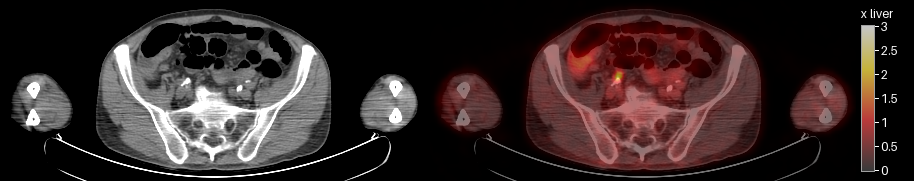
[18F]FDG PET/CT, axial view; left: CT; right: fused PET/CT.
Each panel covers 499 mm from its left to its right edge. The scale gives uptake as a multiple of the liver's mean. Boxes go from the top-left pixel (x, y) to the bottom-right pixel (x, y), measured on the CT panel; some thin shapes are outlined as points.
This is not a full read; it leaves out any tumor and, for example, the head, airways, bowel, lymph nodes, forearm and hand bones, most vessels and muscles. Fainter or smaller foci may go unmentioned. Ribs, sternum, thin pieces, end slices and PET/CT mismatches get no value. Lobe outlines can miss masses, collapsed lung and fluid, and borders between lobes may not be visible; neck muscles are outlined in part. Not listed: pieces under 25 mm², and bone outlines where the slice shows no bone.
Pelvis.
Left iliac artery at (244, 80) to (250, 87). Right iliac artery at (178, 78) to (189, 85). The left iliac vein is at (239, 89) to (250, 99). The right iliac vein is at (176, 87) to (187, 97). Left deep back muscles: (217, 152) to (236, 164). The right deep back muscles are at (189, 149) to (206, 163). The left gluteus maximus is at (259, 132) to (306, 160), mean uptake 0.3 times the liver's. Right gluteus maximus, (121, 133) to (164, 159), mean uptake 0.3 times the liver's. Left gluteus medius outline (319, 67) (326, 74) (326, 90) (315, 118) (265, 141) (279, 116) (309, 89): mean uptake 0.3 times the liver's. Right gluteus medius outline (105, 70) (112, 72) (123, 96) (151, 123) (159, 135) (159, 142) (130, 131) (112, 118) (103, 98) (102, 74): mean uptake 0.4 times the liver's. Left gluteus minimus at (301, 74) to (312, 94). Right gluteus minimus at (114, 65) to (130, 97). The left iliopsoas is at (256, 58) to (300, 105), mean uptake 0.3 times the liver's. The right iliopsoas is at (132, 68) to (175, 107), mean uptake 0.3 times the liver's. Left ilium, outline (304, 46) (311, 47) (315, 53) (301, 88) (277, 111) (255, 154) (249, 160) (242, 160) (238, 156) (239, 148) (256, 127) (260, 111) (281, 100) (295, 85), mean uptake 0.5 times the liver's. Right ilium, outline (121, 45) (127, 46) (131, 78) (137, 92) (164, 112) (167, 123) (183, 141) (187, 155) (181, 163) (169, 157) (150, 112) (127, 87) (114, 53), mean uptake 0.5 times the liver's. Sacrum (165, 88) to (259, 160): mean uptake 0.5 times the liver's.